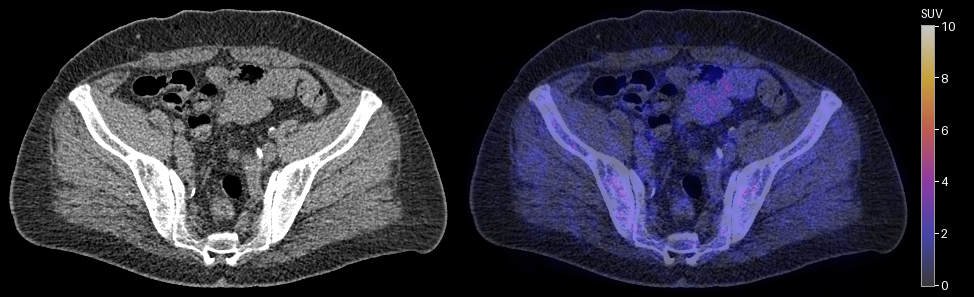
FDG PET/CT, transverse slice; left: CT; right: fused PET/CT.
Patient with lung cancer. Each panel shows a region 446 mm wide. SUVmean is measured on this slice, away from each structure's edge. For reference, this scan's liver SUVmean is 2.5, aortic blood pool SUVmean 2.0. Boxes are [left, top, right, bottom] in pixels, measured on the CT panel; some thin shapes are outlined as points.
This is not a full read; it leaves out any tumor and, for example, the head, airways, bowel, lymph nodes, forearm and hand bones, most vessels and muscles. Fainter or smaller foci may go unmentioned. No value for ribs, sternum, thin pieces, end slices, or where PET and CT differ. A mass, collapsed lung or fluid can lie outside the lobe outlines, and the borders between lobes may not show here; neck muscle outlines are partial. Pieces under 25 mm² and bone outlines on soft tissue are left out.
Pelvic level.
| Structure | Location | Uptake |
|---|---|---|
| left iliac artery | [268, 127, 274, 136] | - |
| right iliac artery | [174, 121, 184, 132] | - |
| left iliac vein | [263, 142, 276, 161] | - |
| right iliac vein | [174, 136, 190, 155] | SUVmean 1.8, below the liver |
| left gluteus maximus | [277, 191, 398, 258] | SUVmean 1.1 |
| right gluteus maximus | [54, 188, 168, 253] | SUVmean 0.9 |
| left gluteus medius | outline 385,121 391,121 396,128 398,150 384,178 330,203 309,206 315,191 332,174 353,162 369,146 | SUVmean 1.2 |
| right gluteus medius | [54, 122, 140, 201] | SUVmean 1.1 |
| left gluteus minimus | outline 375,113 381,116 382,123 368,146 344,166 325,172 326,164 355,143 369,117 | SUVmean 1.6 |
| right gluteus minimus | outline 69,108 79,114 94,140 117,157 127,172 114,169 81,146 68,126 66,113 | SUVmean 1.2 |
| left iliopsoas | [274, 97, 359, 161] | SUVmean 0.9 |
| right iliopsoas | [98, 97, 171, 156] | SUVmean 1.1 |
| left ilium | outline 362,91 371,91 381,101 381,106 368,117 354,143 314,173 287,232 275,240 272,202 278,174 292,162 316,153 338,137 359,112 | SUVmean 1.9 |
| right ilium | outline 86,84 105,124 132,147 157,159 168,171 174,210 173,220 165,232 158,232 155,227 129,165 95,140 77,105 69,100 72,90 | SUVmean 1.9 |
| sacrum | outline 171,174 176,174 184,187 182,221 188,237 205,242 212,234 234,233 240,245 253,241 260,232 266,188 273,177 270,226 274,240 265,249 242,253 233,264 226,261 227,252 212,252 213,261 206,263 203,254 197,250 177,246 172,238 177,204 | SUVmean 1.8 |